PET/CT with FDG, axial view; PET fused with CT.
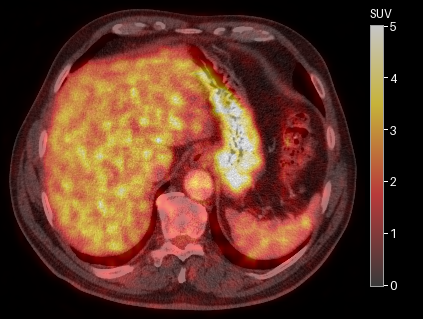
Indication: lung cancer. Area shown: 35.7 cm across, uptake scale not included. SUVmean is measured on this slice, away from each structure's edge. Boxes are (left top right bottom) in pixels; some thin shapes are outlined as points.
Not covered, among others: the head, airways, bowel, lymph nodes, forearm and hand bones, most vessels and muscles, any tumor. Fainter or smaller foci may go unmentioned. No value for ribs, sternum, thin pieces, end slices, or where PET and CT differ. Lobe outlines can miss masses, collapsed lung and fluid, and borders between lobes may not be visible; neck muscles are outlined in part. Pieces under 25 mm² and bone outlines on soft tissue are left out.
Lower chest and upper abdomen.
Outlined structures:
Liver: (44 48 213 254); mean SUV 2.8
Lower lobe of the left lung: outline 214,208 223,238 249,259 280,259 307,241 273,267 251,268 234,264 226,258 212,234 and (312 100 324 113)
Lower lobe of the right lung: outline 154,209 156,218 153,230 128,261 117,265 97,264 84,261 75,251 94,257 110,257 127,252 143,239 151,225 and (157 183 167 193)
Middle lobe of the right lung: (72 34 113 68)
Upper lobe of the left lung: (294 65 320 102)
Spleen: (226 197 317 258); mean SUV 2.2
Stomach with its contents: (186 46 263 198); mean SUV 4.0; within 1 cm of its outline or inside it: peak above the display maximum of SUV 5
Aorta: (184 169 213 199); mean SUV 2.5
IVC: (144 160 167 181); mean SUV 2.1
Left paraspinal muscles: (189 259 239 291); mean SUV 0.6
Right paraspinal muscles: (126 259 177 288); mean SUV 0.7
Vertebrae (parts of two levels): (151 192 205 265) and (178 268 185 282); mean SUV 1.6
Right ribs: (54 66 70 91) and (40 132 46 156) and (41 192 53 225) and (95 265 133 278)
Left ribs: (311 75 324 97) and (328 128 333 148) and (321 183 330 211) and outline 303,248 305,248 304,251 299,255 299,258 268,278 255,278 254,276 246,275 257,274 259,276 260,274 265,274 293,257